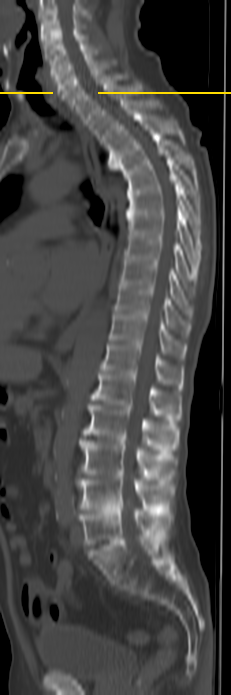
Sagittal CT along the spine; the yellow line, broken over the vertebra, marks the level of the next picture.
The slice is at C7.
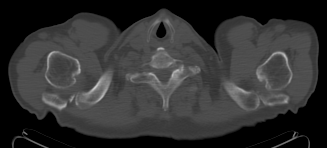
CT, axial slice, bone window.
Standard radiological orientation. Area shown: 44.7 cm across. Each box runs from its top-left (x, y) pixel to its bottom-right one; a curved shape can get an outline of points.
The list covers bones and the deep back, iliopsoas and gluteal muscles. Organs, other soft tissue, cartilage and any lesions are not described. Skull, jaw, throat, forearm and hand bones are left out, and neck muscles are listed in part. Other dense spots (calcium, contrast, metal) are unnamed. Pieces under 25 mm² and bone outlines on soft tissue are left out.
[{"structure": "part of C6", "location": "(157, 48) to (163, 51)"}, {"structure": "C7", "location": "(142, 51) to (182, 68)"}, {"structure": "part of T1", "location": "outline (182, 66) (189, 67) (194, 74) (184, 78) (173, 90) (168, 97) (166, 110) (163, 108) (161, 95) (153, 87) (146, 82) (131, 80) (136, 74) (152, 73) (164, 85) (173, 71)"}, {"structure": "left rib 1", "location": "(190, 66) to (199, 72)"}, {"structure": "right rib 1", "location": "(126, 74) to (132, 79)"}, {"structure": "left clavicle", "location": "(225, 82) to (259, 109)"}, {"structure": "right clavicle", "location": "(76, 72) to (110, 105)"}, {"structure": "left humerus", "location": "(256, 51) to (292, 92)"}, {"structure": "right humerus", "location": "(45, 50) to (80, 89)"}, {"structure": "left scapula", "location": "(259, 91) to (288, 105)"}, {"structure": "right scapula", "location": "(43, 93) to (67, 110) and (69, 91) to (77, 100)"}, {"structure": "left paraspinal muscles", "location": "(171, 87) to (193, 114)"}, {"structure": "right paraspinal muscles", "location": "(136, 87) to (159, 113)"}]